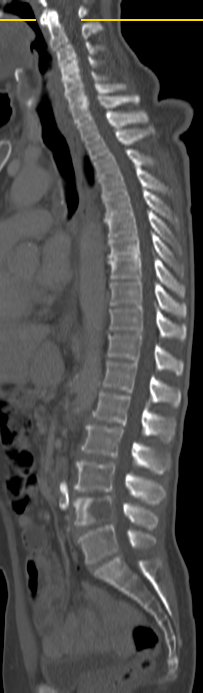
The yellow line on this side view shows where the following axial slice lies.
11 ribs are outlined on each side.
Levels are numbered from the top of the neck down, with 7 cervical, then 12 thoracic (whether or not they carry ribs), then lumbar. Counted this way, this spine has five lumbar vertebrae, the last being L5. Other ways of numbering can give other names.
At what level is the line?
Level: C1.
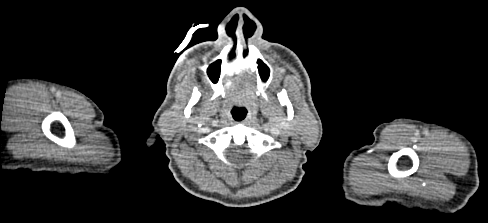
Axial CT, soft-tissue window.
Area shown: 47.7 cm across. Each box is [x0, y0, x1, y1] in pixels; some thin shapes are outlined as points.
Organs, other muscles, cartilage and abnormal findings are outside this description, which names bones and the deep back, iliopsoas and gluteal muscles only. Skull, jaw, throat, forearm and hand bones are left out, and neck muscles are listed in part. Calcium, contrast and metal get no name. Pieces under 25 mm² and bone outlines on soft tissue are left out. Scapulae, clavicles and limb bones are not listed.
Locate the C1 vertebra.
Outline 238,124 268,135 280,146 258,153 250,148 247,135 236,129 229,135 228,145 220,150 221,159 214,149 199,142 216,130.
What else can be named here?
Part of C2: [233, 130, 243, 143]